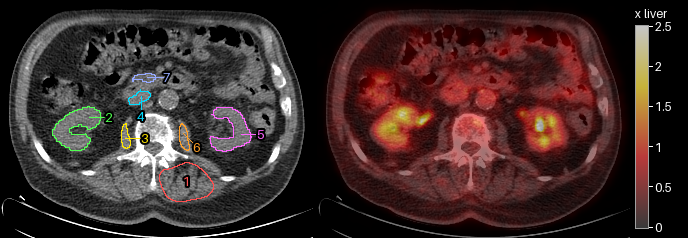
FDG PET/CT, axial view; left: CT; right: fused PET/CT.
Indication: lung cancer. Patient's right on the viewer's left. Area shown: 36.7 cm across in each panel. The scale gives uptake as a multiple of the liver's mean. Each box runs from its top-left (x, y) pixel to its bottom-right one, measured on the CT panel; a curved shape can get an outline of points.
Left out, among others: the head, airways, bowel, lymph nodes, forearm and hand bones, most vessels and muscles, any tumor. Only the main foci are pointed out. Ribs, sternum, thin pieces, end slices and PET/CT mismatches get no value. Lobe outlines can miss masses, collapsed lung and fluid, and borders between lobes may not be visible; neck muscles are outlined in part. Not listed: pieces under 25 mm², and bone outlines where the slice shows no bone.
Abdomen.
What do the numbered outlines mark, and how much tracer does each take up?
1: left deep back muscles, mean uptake 0.3 times the liver's
2: right kidney, mean uptake 1.3 times the liver's
3: right psoas
4: inferior vena cava
5: left kidney, mean uptake 1.2 times the liver's
6: left psoas
7: pancreas
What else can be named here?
Aorta: (158, 89) to (178, 109); mean uptake 0.8 times the liver's
Right deep back muscles: (92, 164) to (148, 198); mean uptake 0.3 times the liver's
Vertebrae (parts of two levels): outline (148, 114) (166, 118) (171, 132) (171, 148) (186, 156) (178, 156) (170, 161) (163, 155) (157, 155) (154, 158) (153, 185) (153, 164) (149, 155) (144, 155) (137, 162) (127, 158) (118, 159) (135, 150) (136, 126) (139, 119) and (142, 158) to (148, 164) and (160, 158) to (167, 166); mean uptake 0.8 times the liver's
Right ribs: (35, 140) to (48, 160) and (82, 171) to (94, 174)
Left ribs: (282, 101) to (290, 114) and (269, 146) to (279, 162) and (221, 176) to (234, 180)
On PET there is increased uptake at (219, 119) to (226, 130), in or next to the left kidney (peak over 2.5 x liver, where the scale ends). On PET there is increased uptake at (82, 111) to (87, 116) and (103, 118) to (108, 122), in or next to the right kidney (highest among them: peak uptake 2.4 times the liver's mean).